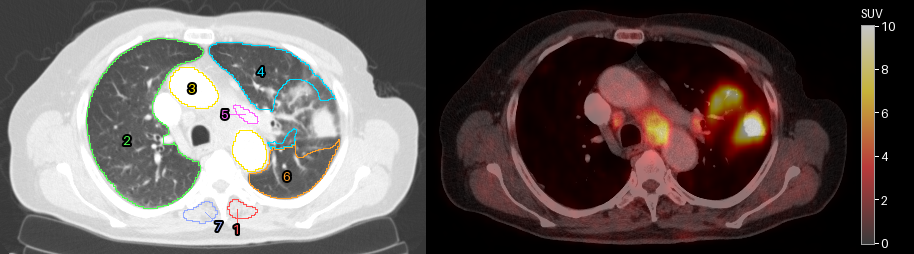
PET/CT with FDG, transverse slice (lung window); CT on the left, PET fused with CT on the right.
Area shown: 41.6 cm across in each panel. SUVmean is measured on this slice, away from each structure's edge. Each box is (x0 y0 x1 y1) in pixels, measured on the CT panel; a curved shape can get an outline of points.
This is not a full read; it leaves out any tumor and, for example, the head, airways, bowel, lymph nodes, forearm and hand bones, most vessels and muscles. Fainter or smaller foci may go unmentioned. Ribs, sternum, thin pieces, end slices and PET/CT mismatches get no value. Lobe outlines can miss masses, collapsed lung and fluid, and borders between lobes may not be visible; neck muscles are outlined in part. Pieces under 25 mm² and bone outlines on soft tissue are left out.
Thoracic level.
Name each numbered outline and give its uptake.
1: left deep back muscles, SUVmean 1.0
2: right upper lobe, SUVmean 0.5
3: aorta, SUVmean 1.7
4: left upper lobe, SUVmean 0.5
5: pulmonary artery
6: left lower lobe, SUVmean 0.8
7: right deep back muscles, SUVmean 1.2
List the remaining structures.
Left scapula: outline 363,166 367,167 369,172 358,181 347,197 318,214 308,227 296,224 305,221 346,195 353,186 356,172
Right scapula: outline 62,163 68,165 79,194 88,203 123,225 113,226 103,213 85,203 77,195 69,179 57,169 57,166
Sternum: (185 29 213 43)
Vertebrae (parts of two levels): (206 152 235 175) and outline 209,176 231,176 235,185 251,196 254,203 249,205 235,192 226,191 230,182 226,178 218,177 211,182 214,194 210,192 204,195 202,200 189,208 187,202 206,188 and (209 193 228 220)
Right ribs: (109 36 140 61) and (78 93 88 128) and outline 82,149 106,186 135,209 158,210 171,206 193,188 202,173 205,183 180,208 149,217 130,214 115,205 99,188 82,157
Left ribs: (284 45 314 64) and (333 82 346 114) and outline 346,141 345,154 328,185 303,205 289,208 261,203 236,181 239,171 253,189 268,198 279,201 302,198 323,180
Increased uptake in the left lung field, in or next to the left upper lobe covers (264 81 340 152) (peak above SUV 10, the top of the scale). A focus of increased uptake lies in the chest, near the midline, next to the aorta and the spine, at (206 108 239 151); peak SUV 8.6 in this picture. Focal uptake in the chest, right of the midline, at (182 111 192 129): peak SUV 4.8 in this picture.